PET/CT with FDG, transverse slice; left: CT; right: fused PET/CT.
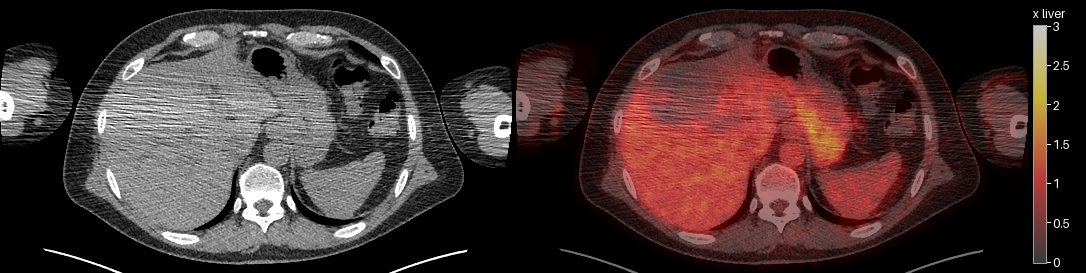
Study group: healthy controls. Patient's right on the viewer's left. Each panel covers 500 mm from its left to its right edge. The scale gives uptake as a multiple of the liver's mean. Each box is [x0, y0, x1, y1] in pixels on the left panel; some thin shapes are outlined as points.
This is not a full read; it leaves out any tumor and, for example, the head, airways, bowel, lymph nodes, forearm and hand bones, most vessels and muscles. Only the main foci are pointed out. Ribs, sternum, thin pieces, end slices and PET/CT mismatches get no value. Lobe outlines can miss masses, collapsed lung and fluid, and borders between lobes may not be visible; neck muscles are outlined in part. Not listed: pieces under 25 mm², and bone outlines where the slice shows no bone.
Level of the lung bases and upper abdomen.
Liver, [106, 43, 283, 229], mean uptake on this slice 0.9 times the whole liver's mean. Left lower lobe: outline 292,186 300,202 307,209 327,218 352,220 343,225 325,225 312,220 293,200. Right lower lobe at outline 236,170 234,198 225,217 208,228 196,229 214,218 226,206. Left upper lobe at [348, 41, 380, 62]. The spleen is at [301, 152, 383, 217], mean uptake 0.8 times the liver's. Stomach [247, 46, 334, 166]: mean uptake 0.9 times the liver's. Aorta [264, 141, 289, 166]: mean uptake 1.0 times the liver's. The inferior vena cava is at [236, 141, 249, 151]. Left deep back muscles [269, 221, 327, 246]: mean uptake 0.3 times the liver's. Right deep back muscles [208, 222, 260, 249]: mean uptake 0.3 times the liver's. Left humerus, [494, 114, 511, 137], mean uptake 0.3 times the liver's. The right humerus is at [0, 91, 14, 119], mean uptake 0.3 times the liver's. Vertebrae (parts of two levels) [240, 164, 283, 214] and [243, 213, 280, 232]: mean uptake 0.7 times the liver's. The right ribs are at [123, 59, 143, 78] and [98, 110, 105, 132] and [107, 168, 119, 197] and [235, 199, 241, 209] and [161, 231, 197, 243]. Left ribs at [381, 56, 399, 78] and [409, 114, 414, 138] and [395, 170, 407, 195] and [286, 197, 294, 208] and [335, 222, 365, 237].